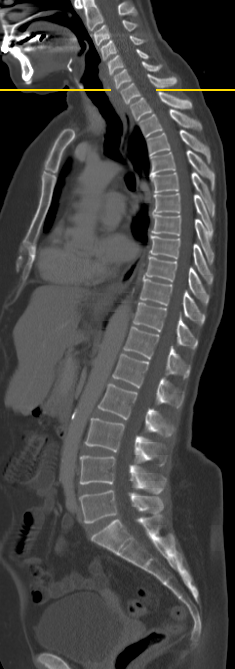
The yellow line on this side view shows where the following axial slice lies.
The line crosses the C7 vertebral body.
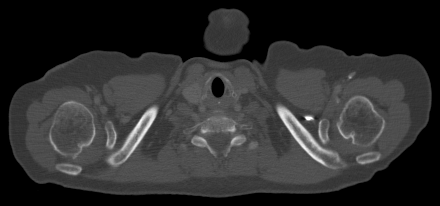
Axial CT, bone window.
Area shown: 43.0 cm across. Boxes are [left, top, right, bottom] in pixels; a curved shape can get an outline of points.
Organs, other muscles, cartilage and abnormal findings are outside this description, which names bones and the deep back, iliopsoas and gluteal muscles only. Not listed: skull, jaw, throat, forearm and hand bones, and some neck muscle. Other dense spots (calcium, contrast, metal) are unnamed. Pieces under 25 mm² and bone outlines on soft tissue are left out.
[{"structure": "C7 vertebra", "location": "[183, 117, 237, 133] and [192, 141, 214, 153] and [240, 123, 251, 128]"}, {"structure": "part of T1", "location": "[231, 135, 245, 140] and [249, 141, 256, 148] and [194, 135, 207, 142]"}, {"structure": "left clavicle", "location": "outline 277,102 322,147 334,150 343,165 333,168 313,158 278,114"}, {"structure": "right clavicle", "location": "outline 155,103 159,105 158,111 128,157 117,165 109,164 107,154 125,141 147,109"}, {"structure": "left humerus", "location": "[336, 95, 384, 148]"}, {"structure": "right humerus", "location": "[49, 101, 95, 157]"}, {"structure": "left scapula", "location": "[317, 120, 329, 147] and [356, 151, 380, 164]"}, {"structure": "right scapula", "location": "[104, 124, 117, 153] and [56, 163, 81, 175]"}, {"structure": "left deep back muscles", "location": "[226, 149, 253, 174]"}, {"structure": "right deep back muscles", "location": "[185, 151, 213, 174]"}]